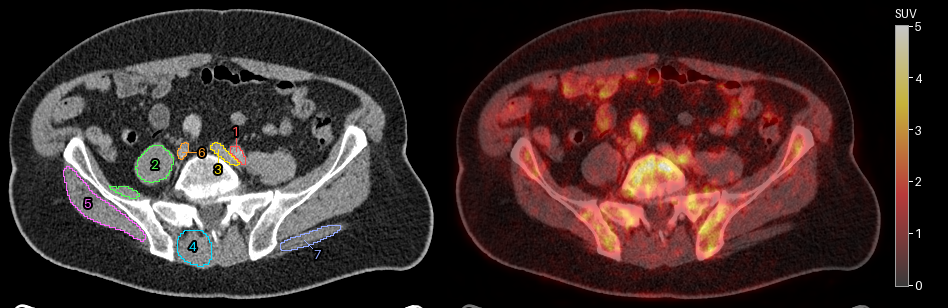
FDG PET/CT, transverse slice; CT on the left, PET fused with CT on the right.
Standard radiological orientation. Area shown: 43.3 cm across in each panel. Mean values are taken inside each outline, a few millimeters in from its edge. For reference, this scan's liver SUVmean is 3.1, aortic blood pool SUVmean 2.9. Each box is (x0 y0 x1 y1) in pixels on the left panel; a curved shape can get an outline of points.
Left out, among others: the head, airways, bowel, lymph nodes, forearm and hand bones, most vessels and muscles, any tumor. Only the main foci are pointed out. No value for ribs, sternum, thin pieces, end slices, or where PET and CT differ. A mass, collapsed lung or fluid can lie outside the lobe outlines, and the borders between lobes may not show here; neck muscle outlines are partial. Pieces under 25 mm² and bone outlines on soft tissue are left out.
Pelvic level.
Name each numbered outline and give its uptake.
1: left iliac artery
2: right psoas and iliacus, mean SUV 0.8
3: left iliac vein
4: right paraspinal muscles, mean SUV 0.9
5: right gluteus medius, mean SUV 0.8
6: right iliac vein
7: left gluteus maximus, mean SUV 0.4
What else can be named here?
Right iliac artery: (183 116 199 135); mean SUV 2.8, similar to the liver
Left paraspinal muscles: (221 226 245 262); mean SUV 0.9
Left gluteus medius: outline 361,153 368,157 368,185 363,198 345,212 335,213 299,232 284,233 286,220 339,179; mean SUV 0.8
Left psoas muscle: (246 151 294 182); mean SUV 0.9
Left iliacus muscle: outline 338,140 339,150 328,172 305,187 283,190 286,183 319,165; mean SUV 0.8
Left iliac bone: outline 349,125 362,130 365,145 339,172 283,217 277,226 273,249 260,258 250,258 250,233 274,201 275,193 300,193 328,173 337,159; mean SUV 2.2
Right iliac bone: outline 77,136 85,146 92,172 110,193 135,202 148,200 154,218 173,242 171,261 150,252 149,237 143,228 67,161 64,150; mean SUV 2.0
Sacrum: (214 191 273 224) and (152 202 202 229); mean SUV 2.3
Vertebra: (175 154 237 196); mean SUV 3.3